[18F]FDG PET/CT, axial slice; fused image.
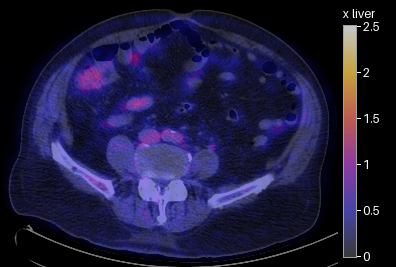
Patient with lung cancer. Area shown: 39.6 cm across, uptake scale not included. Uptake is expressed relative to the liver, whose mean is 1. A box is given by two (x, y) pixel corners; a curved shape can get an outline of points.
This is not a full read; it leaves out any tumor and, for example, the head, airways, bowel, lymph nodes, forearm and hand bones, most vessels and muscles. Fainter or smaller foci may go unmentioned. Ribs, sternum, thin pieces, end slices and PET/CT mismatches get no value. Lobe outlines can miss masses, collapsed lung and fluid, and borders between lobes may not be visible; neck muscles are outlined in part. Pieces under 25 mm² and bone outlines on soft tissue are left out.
Level of the iliac crests.
The left common iliac artery is at (171, 132)-(182, 142). Right common iliac artery: (162, 131)-(171, 138). IVC: (138, 128)-(158, 141). The left paraspinal muscles are at (168, 200)-(207, 230), about 0.4 x liver. Right paraspinal muscles (113, 195)-(155, 227): about 0.5 x liver. The right gluteus medius is at outline (61, 168) (81, 178) (97, 191) (98, 195) (87, 194) (71, 185) (60, 174). Left psoas muscle, (192, 150)-(217, 177), about 0.3 x liver. Right psoas muscle (107, 137)-(133, 172): about 0.5 x liver. The left iliac bone is at outline (269, 174) (272, 175) (272, 180) (256, 193) (217, 207) (208, 202) (216, 194) (235, 190), about 0.5 x liver. Right iliac bone, outline (55, 142) (77, 165) (109, 181) (113, 190) (111, 197) (106, 197) (57, 161) (52, 150), about 0.6 x liver. Vertebrae (parts of two levels): (138, 179)-(152, 197) and (169, 180)-(186, 199) and outline (149, 186) (152, 186) (159, 196) (163, 196) (172, 188) (177, 190) (181, 197) (166, 202) (163, 211) (165, 219) (162, 222) (157, 218) (160, 214) (158, 202) (143, 198).